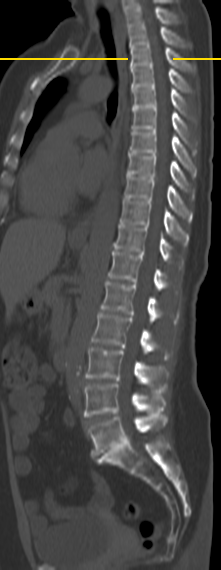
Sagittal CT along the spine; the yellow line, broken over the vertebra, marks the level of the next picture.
The line crosses the T3 vertebral body.
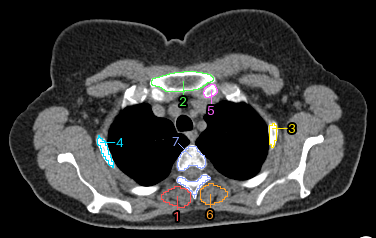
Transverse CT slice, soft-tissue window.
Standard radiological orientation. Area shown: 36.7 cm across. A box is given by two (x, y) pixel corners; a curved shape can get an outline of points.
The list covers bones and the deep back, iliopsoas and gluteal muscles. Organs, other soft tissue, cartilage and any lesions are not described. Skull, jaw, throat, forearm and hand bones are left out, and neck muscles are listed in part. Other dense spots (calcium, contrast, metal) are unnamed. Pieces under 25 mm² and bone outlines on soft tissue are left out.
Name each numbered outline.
1: right paraspinal muscles
2: sternum
3: left rib 2
4: right rib 2
5: left clavicle
6: left paraspinal muscles
7: T3
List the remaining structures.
Left rib 1: (220, 82)-(245, 100)
Left rib 3: (243, 174)-(265, 187)
Right rib 1: (121, 86)-(146, 107)
Right rib 3: (132, 186)-(156, 193)
Right clavicle: (151, 89)-(163, 99)
Left scapula: outline (314, 136) (321, 136) (322, 141) (313, 145) (306, 155) (303, 185) (308, 193) (301, 196) (299, 184) (287, 177) (269, 189) (258, 205) (259, 194) (298, 165) (305, 141)
Right scapula: outline (62, 153) (72, 155) (81, 177) (98, 193) (128, 202) (130, 210) (127, 211) (114, 202) (103, 204) (97, 211) (90, 210) (88, 206) (94, 199) (93, 192) (81, 180) (70, 162) (58, 160)